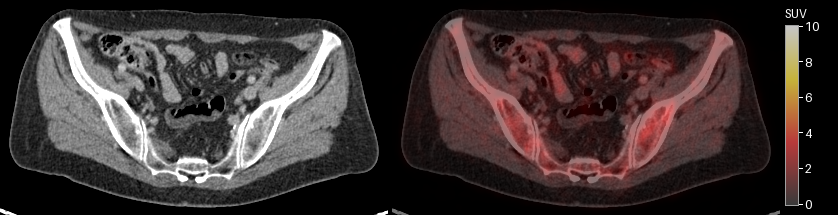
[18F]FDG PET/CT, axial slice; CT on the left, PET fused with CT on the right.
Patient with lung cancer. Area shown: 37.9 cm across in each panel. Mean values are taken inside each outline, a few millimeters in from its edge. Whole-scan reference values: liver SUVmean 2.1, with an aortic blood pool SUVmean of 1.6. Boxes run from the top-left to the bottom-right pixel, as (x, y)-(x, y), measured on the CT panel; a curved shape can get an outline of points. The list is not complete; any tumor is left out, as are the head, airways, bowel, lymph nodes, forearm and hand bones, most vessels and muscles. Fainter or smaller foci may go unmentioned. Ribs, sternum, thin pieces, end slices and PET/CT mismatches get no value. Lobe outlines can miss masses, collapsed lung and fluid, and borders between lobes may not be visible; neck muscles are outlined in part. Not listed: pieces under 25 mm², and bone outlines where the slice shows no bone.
Pelvis.
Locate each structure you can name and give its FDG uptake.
Outlined structures:
Left iliac artery: (247, 75)-(254, 82)
Left iliac vein: (242, 86)-(255, 99)
Right iliac vein: (133, 78)-(143, 90)
Left paraspinal muscles: (210, 180)-(218, 185)
Left gluteus maximus: outline (318, 132) (331, 135) (331, 143) (325, 151) (293, 160) (257, 179) (243, 184) (239, 182) (239, 175) (254, 168) (273, 152); mean SUV 0.6
Right gluteus maximus: outline (50, 120) (69, 124) (138, 161) (152, 179) (138, 179) (100, 160) (61, 147) (48, 134); mean SUV 0.7
Left gluteus medius: outline (338, 60) (345, 63) (346, 93) (335, 119) (275, 143) (279, 129) (292, 112) (330, 82); mean SUV 0.9
Right gluteus medius: outline (42, 54) (49, 55) (64, 87) (106, 123) (107, 136) (93, 133) (72, 120) (52, 116) (44, 110) (38, 88) (38, 64); mean SUV 0.9
Left gluteus minimus: outline (330, 58) (331, 71) (323, 87) (299, 103) (297, 107) (292, 107) (293, 101) (310, 90)
Right gluteus minimus: outline (55, 38) (60, 41) (69, 71) (94, 100) (94, 105) (68, 87) (62, 79) (53, 53); mean SUV 0.9
Left iliopsoas muscle: outline (315, 46) (318, 46) (317, 59) (306, 76) (288, 93) (271, 100) (262, 99) (255, 87) (258, 77) (265, 72) (273, 78) (280, 77); mean SUV 0.9
Right iliopsoas muscle: (78, 48)-(131, 94); mean SUV 0.9
Left iliac bone: outline (324, 31) (334, 34) (340, 43) (326, 55) (309, 90) (286, 106) (266, 150) (244, 167) (241, 165) (242, 132) (250, 115) (261, 104) (288, 94) (307, 76) (318, 59); mean SUV 2.4
Right iliac bone: outline (62, 18) (69, 18) (69, 30) (84, 71) (99, 86) (123, 98) (138, 118) (144, 140) (141, 156) (133, 156) (122, 148) (98, 101) (73, 74) (64, 40) (55, 28) (56, 21); mean SUV 2.1
Sacrum: outline (244, 120) (238, 167) (229, 179) (209, 176) (198, 182) (194, 173) (185, 173) (186, 179) (179, 180) (168, 171) (152, 173) (145, 165) (142, 124) (152, 150) (164, 163) (200, 158) (214, 166) (229, 154) (235, 140) (233, 134); mean SUV 1.8